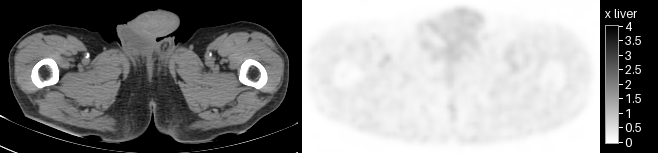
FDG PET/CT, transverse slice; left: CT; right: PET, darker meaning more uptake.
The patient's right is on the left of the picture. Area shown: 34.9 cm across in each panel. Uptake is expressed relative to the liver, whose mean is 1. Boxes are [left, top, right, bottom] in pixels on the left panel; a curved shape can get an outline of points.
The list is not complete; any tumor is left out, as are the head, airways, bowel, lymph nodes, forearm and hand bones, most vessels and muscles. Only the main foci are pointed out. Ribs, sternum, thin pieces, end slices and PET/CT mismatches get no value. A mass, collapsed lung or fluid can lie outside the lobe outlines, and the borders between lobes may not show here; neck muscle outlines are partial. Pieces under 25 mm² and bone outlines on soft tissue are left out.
Upper thighs.
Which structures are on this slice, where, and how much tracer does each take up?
| Structure | Location | Uptake |
|---|---|---|
| left gluteus maximus | [214, 94, 261, 123] | mean uptake 0.3 times the liver's |
| right gluteus maximus | [38, 95, 112, 129] | mean uptake 0.3 times the liver's |
| left femur | [239, 59, 267, 88] | mean uptake 0.1 times the liver's |
| right femur | [31, 58, 58, 87] | mean uptake 0.1 times the liver's |